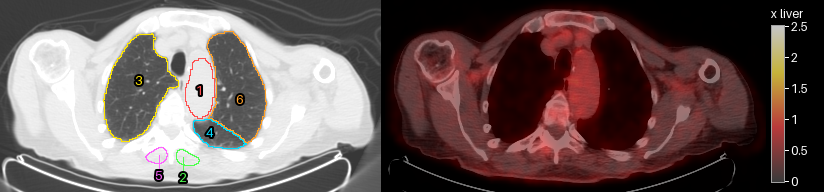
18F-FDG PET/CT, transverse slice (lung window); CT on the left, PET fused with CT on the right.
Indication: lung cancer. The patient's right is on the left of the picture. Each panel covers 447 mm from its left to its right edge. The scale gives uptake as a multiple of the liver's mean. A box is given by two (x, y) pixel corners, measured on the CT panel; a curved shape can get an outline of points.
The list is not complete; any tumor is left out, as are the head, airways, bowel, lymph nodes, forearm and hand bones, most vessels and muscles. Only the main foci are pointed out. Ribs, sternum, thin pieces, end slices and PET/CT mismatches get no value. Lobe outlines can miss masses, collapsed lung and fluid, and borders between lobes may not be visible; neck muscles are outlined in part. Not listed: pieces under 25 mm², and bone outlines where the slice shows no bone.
The slice passes through the chest.
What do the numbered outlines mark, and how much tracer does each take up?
1: aorta, mean uptake 0.8 times the liver's
2: left deep back muscles, mean uptake 0.4 times the liver's
3: right upper lobe, mean uptake 0.2 times the liver's
4: left lower lobe, mean uptake 0.3 times the liver's
5: right deep back muscles, mean uptake 0.6 times the liver's
6: left upper lobe, mean uptake 0.2 times the liver's
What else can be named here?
Left humerus: (315, 59)-(334, 82); mean uptake 0.3 times the liver's
Right humerus: (30, 39)-(69, 82); mean uptake 0.3 times the liver's
Left scapula: outline (296, 106) (303, 108) (301, 118) (289, 127) (285, 137) (275, 149) (260, 157) (263, 151) (273, 148) (282, 138) (290, 124) (292, 111)
Right scapula: outline (70, 71) (73, 72) (74, 118) (77, 127) (87, 143) (100, 153) (101, 159) (81, 139) (70, 108) (52, 88) (53, 84); mean uptake 0.4 times the liver's
Sternum: (160, 11)-(211, 28)
Vertebrae (parts of three levels): (164, 94)-(181, 106) and (159, 105)-(184, 125) and (143, 131)-(196, 152) and (168, 146)-(173, 162); mean uptake 0.7 times the liver's
Right ribs: (137, 25)-(143, 31) and (102, 63)-(111, 83) and (98, 101)-(102, 112) and (99, 124)-(105, 131) and outline (155, 126) (155, 133) (142, 147) (123, 151) (125, 146) (146, 135) and (103, 139)-(114, 147)
Left ribs: (246, 42)-(257, 66) and (266, 90)-(271, 103) and (263, 117)-(269, 128) and (186, 126)-(199, 142) and (251, 138)-(262, 147) and (222, 150)-(244, 160)